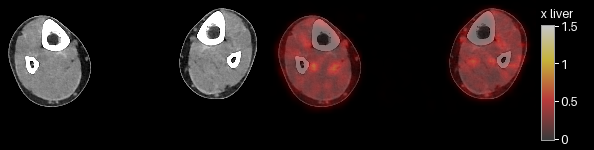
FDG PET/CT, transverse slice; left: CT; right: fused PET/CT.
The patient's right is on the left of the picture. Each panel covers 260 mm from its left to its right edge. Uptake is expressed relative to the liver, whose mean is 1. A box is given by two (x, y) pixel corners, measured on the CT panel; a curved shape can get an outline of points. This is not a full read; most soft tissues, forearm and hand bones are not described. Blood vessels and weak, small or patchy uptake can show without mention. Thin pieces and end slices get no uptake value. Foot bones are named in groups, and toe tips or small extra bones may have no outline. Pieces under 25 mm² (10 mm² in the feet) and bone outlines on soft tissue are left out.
Lower legs.
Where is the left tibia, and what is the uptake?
At (197, 11)-(225, 46); mean uptake 0.1 times the liver's.
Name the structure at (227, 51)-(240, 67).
Left fibula.
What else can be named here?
Right tibia: (42, 19)-(68, 52); mean uptake 0.1 times the liver's
Right fibula: (25, 56)-(38, 73)